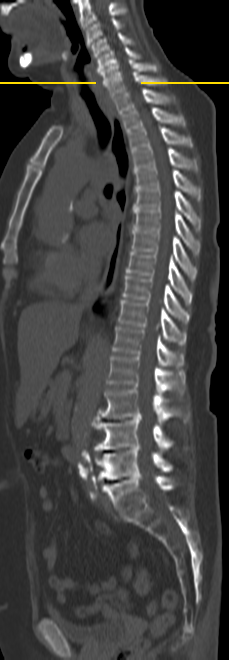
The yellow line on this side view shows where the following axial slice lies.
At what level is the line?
The line crosses the C7 vertebral body.
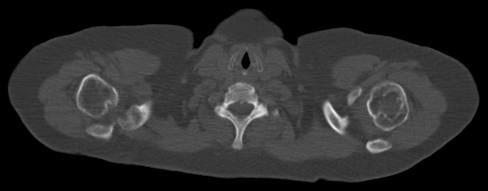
Transverse CT slice, bone window.
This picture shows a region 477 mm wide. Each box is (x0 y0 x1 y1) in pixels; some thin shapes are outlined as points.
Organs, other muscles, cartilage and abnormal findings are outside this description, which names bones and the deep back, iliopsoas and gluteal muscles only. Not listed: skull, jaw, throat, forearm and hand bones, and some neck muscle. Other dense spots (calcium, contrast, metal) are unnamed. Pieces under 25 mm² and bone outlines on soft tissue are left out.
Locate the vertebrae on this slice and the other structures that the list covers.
Labeled structures:
- Part of C6: (232 83 250 87)
- C7 vertebra: outline 229,86 253,86 259,103 264,103 265,99 273,100 273,104 265,105 267,115 257,116 245,126 241,149 232,147 236,126 230,119 220,116 216,112 217,103 208,99 213,96 219,103 224,102
- Part of T1: (272 109 278 116)
- Left clavicle: (322 101 349 134)
- Right clavicle: (118 101 151 128)
- Left humerus: (366 81 409 130)
- Right humerus: (76 73 117 119)
- Left scapula: (366 138 390 152) and (347 88 361 105)
- Right scapula: (87 120 115 139)
- Left deep back muscles (part): (246 120 273 145)
- Right deep back muscles (part): (203 116 231 141)